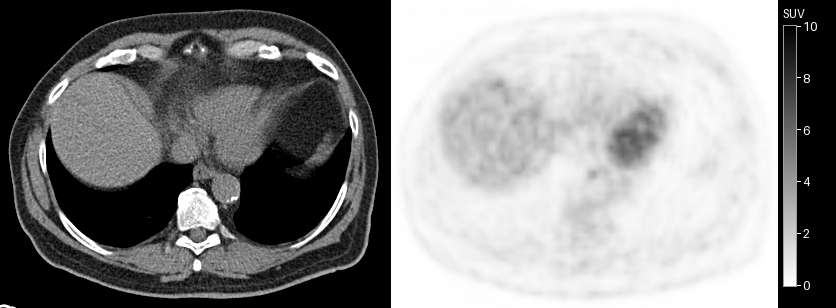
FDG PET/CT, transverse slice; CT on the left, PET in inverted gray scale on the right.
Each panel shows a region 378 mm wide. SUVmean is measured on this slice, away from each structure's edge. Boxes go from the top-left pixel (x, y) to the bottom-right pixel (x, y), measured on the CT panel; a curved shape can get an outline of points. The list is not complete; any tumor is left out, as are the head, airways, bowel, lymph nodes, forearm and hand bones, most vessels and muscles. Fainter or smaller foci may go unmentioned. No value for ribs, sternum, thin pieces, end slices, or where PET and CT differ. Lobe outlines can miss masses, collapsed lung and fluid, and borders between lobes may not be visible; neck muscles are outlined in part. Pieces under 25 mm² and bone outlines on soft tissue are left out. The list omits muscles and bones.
Lower chest and upper abdomen.
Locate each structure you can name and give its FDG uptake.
On this slice:
Liver: (50, 72) to (161, 173); SUVmean about 2.4
Left lower lobe: (235, 131) to (351, 244); SUVmean about 0.5
Right lower lobe: (47, 134) to (190, 247); SUVmean about 0.6
Spleen: (318, 145) to (324, 156)
Myocardium: (216, 102) to (272, 165); SUVmean about 4.3
Right atrium: (173, 114) to (206, 147); SUVmean about 1.7
Left ventricle: (231, 126) to (254, 147)
Right ventricle: (190, 85) to (260, 130); SUVmean about 2.0
Aorta: (211, 174) to (240, 202); SUVmean about 1.8
Inferior vena cava: (171, 140) to (198, 164); SUVmean about 1.1